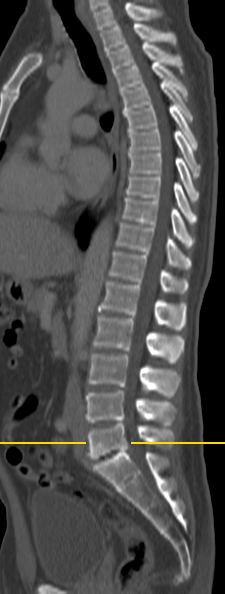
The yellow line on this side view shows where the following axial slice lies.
The line crosses the L5 vertebral body.
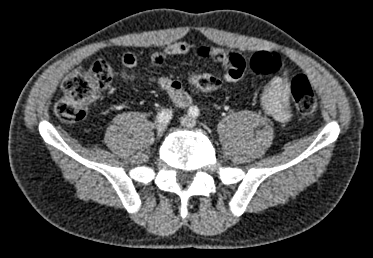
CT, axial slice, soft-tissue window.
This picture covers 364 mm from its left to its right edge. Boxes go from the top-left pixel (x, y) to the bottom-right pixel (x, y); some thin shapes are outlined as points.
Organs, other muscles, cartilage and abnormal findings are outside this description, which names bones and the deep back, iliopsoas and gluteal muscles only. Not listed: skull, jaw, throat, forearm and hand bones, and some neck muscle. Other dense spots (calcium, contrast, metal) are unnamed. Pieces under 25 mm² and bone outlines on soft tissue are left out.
| Structure | Location |
|---|---|
| L5 vertebra | (159, 132) to (214, 170) and outline (170, 178) (174, 178) (181, 194) (189, 191) (195, 178) (200, 178) (208, 194) (187, 196) (186, 214) (181, 216) (181, 195) (175, 191) (163, 190) (158, 185) |
| left ilium | outline (329, 121) (335, 121) (339, 126) (334, 140) (302, 162) (261, 180) (245, 210) (238, 216) (232, 213) (229, 203) (250, 169) (274, 168) (297, 157) |
| right ilium | outline (42, 120) (48, 121) (61, 139) (82, 157) (122, 168) (140, 200) (137, 211) (132, 213) (124, 207) (113, 184) (100, 171) (87, 167) (47, 142) (39, 133) (39, 121) |
| sacrum | (219, 168) to (243, 183) and (129, 166) to (154, 182) and (156, 171) to (169, 180) and (204, 175) to (212, 180) |
| left deep back muscles | (192, 198) to (229, 233) |
| right deep back muscles | (141, 191) to (178, 231) |
| left gluteus medius | (250, 148) to (332, 210) |
| right gluteus medius | outline (49, 148) (105, 178) (117, 197) (117, 205) (110, 207) (82, 196) (53, 162) (47, 151) |
| left iliopsoas | (218, 112) to (317, 167) |
| right iliopsoas | (64, 114) to (152, 163) |